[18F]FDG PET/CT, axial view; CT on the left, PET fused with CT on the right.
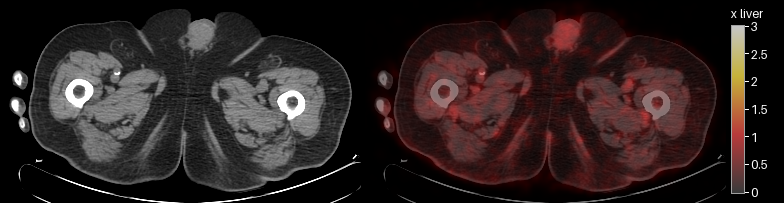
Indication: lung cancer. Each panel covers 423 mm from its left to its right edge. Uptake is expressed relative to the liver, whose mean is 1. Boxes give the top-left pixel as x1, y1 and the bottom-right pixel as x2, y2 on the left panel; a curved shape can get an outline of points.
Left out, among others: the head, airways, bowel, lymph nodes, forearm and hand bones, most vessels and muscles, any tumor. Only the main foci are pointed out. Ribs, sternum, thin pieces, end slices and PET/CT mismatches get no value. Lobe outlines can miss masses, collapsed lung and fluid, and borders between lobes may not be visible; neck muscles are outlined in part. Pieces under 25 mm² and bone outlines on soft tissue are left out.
Upper thighs.
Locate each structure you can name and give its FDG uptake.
Left gluteus maximus x1=257 y1=135 x2=290 y2=165: mean uptake 0.3 times the liver's. The right gluteus maximus is at x1=78 y1=123 x2=118 y2=158, mean uptake 0.3 times the liver's. The left femur is at x1=277 y1=90 x2=304 y2=118, mean uptake 0.4 times the liver's. Right femur x1=65 y1=79 x2=93 y2=107: mean uptake 0.3 times the liver's.